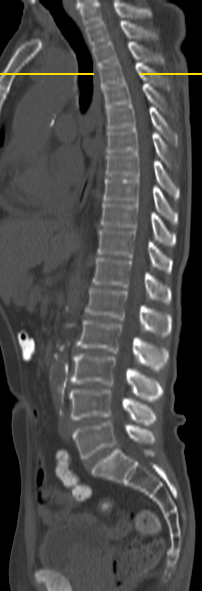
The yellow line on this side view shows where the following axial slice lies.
The line runs through the body of T4.
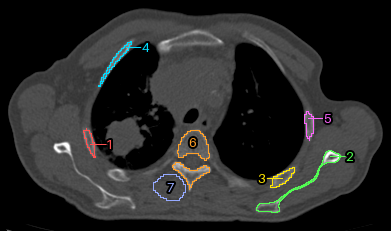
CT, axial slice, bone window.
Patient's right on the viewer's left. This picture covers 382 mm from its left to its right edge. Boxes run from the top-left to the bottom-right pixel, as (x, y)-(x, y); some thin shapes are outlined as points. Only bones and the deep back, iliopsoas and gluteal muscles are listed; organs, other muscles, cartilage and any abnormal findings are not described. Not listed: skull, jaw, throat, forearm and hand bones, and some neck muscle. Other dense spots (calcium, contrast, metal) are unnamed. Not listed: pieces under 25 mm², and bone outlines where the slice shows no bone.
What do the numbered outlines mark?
1: right 3rd rib
2: left scapula
3: left 4th rib
4: right 2nd rib
5: left 3rd rib
6: T4 vertebra
7: right deep back muscles
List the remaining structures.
Left 2nd rib: (249, 36)-(285, 73)
Left 5th rib: (231, 179)-(243, 184)
Right 1st rib: (157, 40)-(169, 53)
Right 4th rib: (107, 168)-(129, 181)
Sternum: (169, 30)-(221, 50)
Right scapula: outline (63, 141) (70, 144) (74, 164) (82, 174) (112, 194) (129, 196) (135, 206) (133, 208) (127, 202) (104, 208) (97, 206) (95, 204) (102, 197) (100, 190) (76, 171) (68, 154) (54, 150) (54, 144)
Left deep back muscles: (195, 178)-(228, 201)